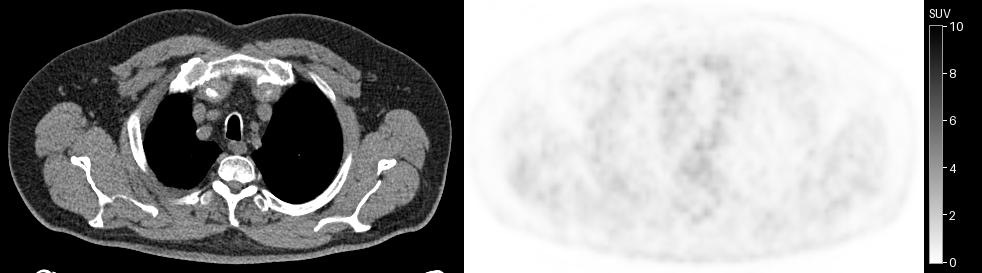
PET/CT with FDG, axial view; left: CT; right: PET, darker meaning more uptake.
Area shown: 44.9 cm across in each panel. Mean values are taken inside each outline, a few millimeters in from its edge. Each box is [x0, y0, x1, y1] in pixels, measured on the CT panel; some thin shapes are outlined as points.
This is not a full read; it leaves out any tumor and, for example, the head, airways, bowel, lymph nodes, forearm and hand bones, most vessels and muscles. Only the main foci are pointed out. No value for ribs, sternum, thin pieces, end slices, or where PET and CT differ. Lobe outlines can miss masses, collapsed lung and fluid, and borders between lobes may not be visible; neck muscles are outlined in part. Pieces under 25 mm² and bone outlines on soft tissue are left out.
Lower neck and top of the chest.
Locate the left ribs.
At [280, 61, 293, 83] and [312, 76, 334, 104] and outline 349,158 339,189 313,211 292,215 269,206 264,191 287,204 313,201 334,183.
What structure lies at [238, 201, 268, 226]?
Left deep back muscles, SUVmean 0.9.
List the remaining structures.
Right clavicle: [205, 88, 217, 97]
Right deep back muscles: [195, 196, 226, 223]; SUVmean 1.1
Sternum: [207, 55, 270, 84]
Right ribs: [169, 59, 198, 92] and [129, 113, 146, 169] and [184, 193, 197, 201]
Left upper lobe: [254, 85, 340, 201]; SUVmean 0.5
Right upper lobe: [146, 96, 219, 188]; SUVmean 0.6
Vertebrae (parts of two levels): [218, 156, 254, 181] and [215, 182, 226, 188] and outline 214,184 226,189 232,195 237,195 243,190 254,192 240,198 234,205 233,215 237,225 230,221 229,204 222,194 215,191 and [244, 185, 256, 191] and [201, 193, 211, 201] and [255, 195, 266, 209]; SUVmean 1.9
Left scapula: outline 383,159 392,159 395,163 379,173 378,186 357,214 358,220 369,228 357,230 347,221 332,220 315,229 324,218 347,217 355,211 376,184 377,166
Right scapula: outline 72,157 89,159 91,177 105,195 110,198 115,195 129,197 154,207 155,214 131,202 100,204 85,171 71,161 and [89, 211, 101, 226]